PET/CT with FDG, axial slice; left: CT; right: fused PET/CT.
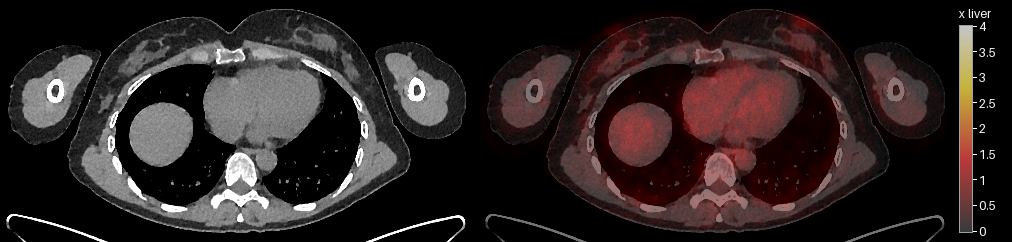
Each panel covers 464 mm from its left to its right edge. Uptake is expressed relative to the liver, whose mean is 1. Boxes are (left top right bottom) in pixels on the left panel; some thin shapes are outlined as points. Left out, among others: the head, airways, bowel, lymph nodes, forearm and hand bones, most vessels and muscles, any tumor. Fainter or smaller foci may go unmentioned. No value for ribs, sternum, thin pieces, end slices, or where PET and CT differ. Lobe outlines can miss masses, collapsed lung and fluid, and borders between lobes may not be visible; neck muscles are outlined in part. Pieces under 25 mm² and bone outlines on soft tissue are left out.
Level of the lung bases and upper abdomen.
Outlined structures:
- Liver: (129 101 192 168)
- Left lower lobe: (262 127 360 203)
- Right lower lobe: (115 121 235 204)
- Right middle lobe: (116 64 212 125)
- Left upper lobe: (305 75 360 132); mean uptake 0.2 times the liver's
- Myocardium: outline 292,71 307,71 316,79 320,88 319,106 310,123 299,133 278,138 274,133 290,130 308,113 314,101 312,82 305,76 294,76 280,87 259,120 254,110 266,91; mean uptake 0.8 times the liver's
- Left atrium: (252 124 270 136)
- Right atrium: (204 82 251 137); mean uptake 0.8 times the liver's
- Left ventricle: (260 77 313 133); mean uptake 0.8 times the liver's
- Right ventricle: (226 65 291 110); mean uptake 0.8 times the liver's
- Aorta: (256 149 277 171); mean uptake 0.7 times the liver's
- Inferior vena cava: (212 127 243 142)
- Left deep back muscles: (246 204 291 221); mean uptake 0.3 times the liver's
- Right deep back muscles: (195 202 236 221); mean uptake 0.4 times the liver's
- Left humerus: (408 76 426 100); mean uptake 0.3 times the liver's
- Right humerus: (46 78 63 102); mean uptake 0.2 times the liver's
- Sternum: (216 49 244 62)
- Vertebrae (parts of two levels): (226 153 256 186) and (211 190 268 207) and (237 213 242 221); mean uptake 0.6 times the liver's
- Right ribs: (127 74 150 93) and (109 111 117 127) and (107 136 114 152) and (112 156 120 173) and (127 179 145 200) and (161 204 187 212)
- Left ribs: (303 61 330 75) and (354 96 360 110) and (361 122 367 138) and (355 148 362 166) and (332 173 351 197) and (294 204 314 210)